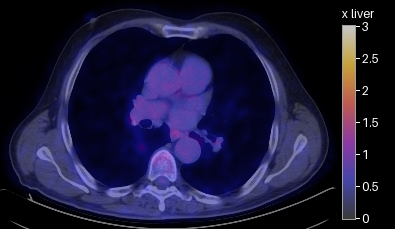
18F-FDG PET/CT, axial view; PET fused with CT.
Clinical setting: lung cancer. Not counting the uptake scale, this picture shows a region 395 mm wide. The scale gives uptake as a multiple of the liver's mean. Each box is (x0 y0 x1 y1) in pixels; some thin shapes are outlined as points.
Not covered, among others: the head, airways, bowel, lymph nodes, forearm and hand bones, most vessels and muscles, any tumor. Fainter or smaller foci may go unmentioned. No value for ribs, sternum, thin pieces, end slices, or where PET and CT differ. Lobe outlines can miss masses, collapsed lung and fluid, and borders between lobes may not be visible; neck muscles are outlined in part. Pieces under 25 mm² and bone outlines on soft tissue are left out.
The slice passes through the chest.
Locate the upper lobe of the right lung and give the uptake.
At (68 28 185 151); about 0.2 x liver.
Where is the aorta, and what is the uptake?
At (148 64 179 95) and (175 137 200 163); about 0.8 x liver.
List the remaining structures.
Left paraspinal muscles: (167 197 198 211); about 0.4 x liver
Lower lobe of the left lung: (181 132 267 194); about 0.3 x liver
Right ribs: outline 83,55 85,55 84,58 76,74 70,94 66,99 68,81 and (62 125 71 152) and (76 166 95 189) and (110 186 131 195)
Left atrium: (172 108 188 121)
Upper lobe of the left lung: (186 35 273 140); about 0.2 x liver
Right scapula: outline 42,147 46,147 49,150 64,177 86,187 88,191 63,178 51,161 39,157 37,152
Lower lobe of the right lung: (77 126 168 186); about 0.3 x liver
Pulmonary artery: (134 101 163 119); about 0.8 x liver
Left scapula: outline 300,135 306,139 304,146 293,157 286,168 265,182 267,177 280,171 289,161 293,153 295,141
Left ribs: outline 259,57 264,60 272,74 277,89 277,100 273,95 267,73 and (268 127 277 153) and outline 263,166 264,171 258,181 248,192 240,195 245,183 and (191 190 214 203)
Pulmonary trunk: (180 59 209 92); about 0.7 x liver
Sternum: (164 26 197 38)
Right paraspinal muscles: (128 195 157 210); about 0.4 x liver
Vertebrae (parts of two levels): (148 150 175 181) and (133 186 191 200) and (159 200 163 210); about 0.8 x liver